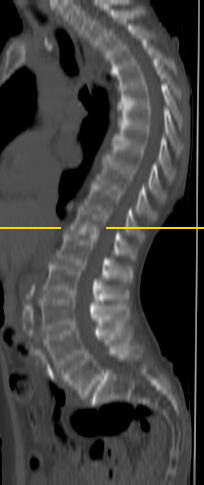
The yellow line on this side view shows where the following axial slice lies.
The line runs through the body of T12.
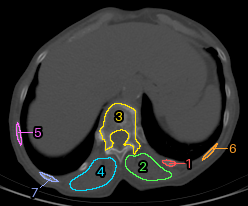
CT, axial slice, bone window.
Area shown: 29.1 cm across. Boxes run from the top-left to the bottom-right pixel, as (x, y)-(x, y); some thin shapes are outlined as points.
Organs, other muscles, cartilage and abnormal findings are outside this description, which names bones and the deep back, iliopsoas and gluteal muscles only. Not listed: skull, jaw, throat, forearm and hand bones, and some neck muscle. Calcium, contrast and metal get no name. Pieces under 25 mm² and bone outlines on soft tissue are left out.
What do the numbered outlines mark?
1: left rib 11
2: left paraspinal muscles
3: T12
4: right paraspinal muscles
5: right rib 9
6: left rib 10
7: right rib 10
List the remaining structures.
Part of T11: (105, 145)-(132, 161)
Left rib 7: (216, 48)-(225, 60)
Left rib 8: (225, 84)-(229, 97)
Left rib 9: (223, 111)-(228, 126)
Left rib 12: (137, 129)-(145, 141)
Right rib 7: (36, 51)-(46, 62)
Right rib 8: (20, 86)-(26, 101)
Right rib 11: (79, 163)-(87, 170)
Right rib 12: (96, 136)-(100, 143)